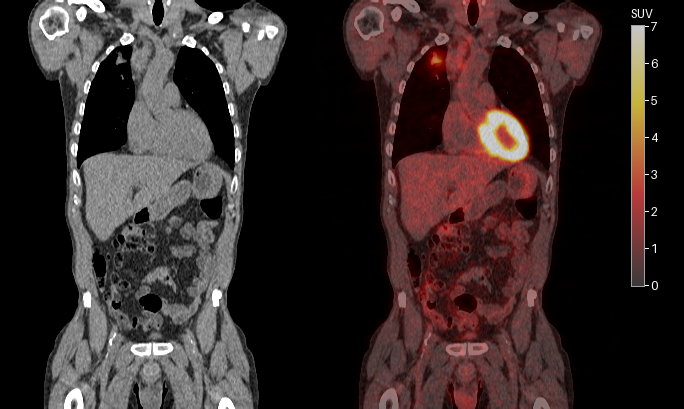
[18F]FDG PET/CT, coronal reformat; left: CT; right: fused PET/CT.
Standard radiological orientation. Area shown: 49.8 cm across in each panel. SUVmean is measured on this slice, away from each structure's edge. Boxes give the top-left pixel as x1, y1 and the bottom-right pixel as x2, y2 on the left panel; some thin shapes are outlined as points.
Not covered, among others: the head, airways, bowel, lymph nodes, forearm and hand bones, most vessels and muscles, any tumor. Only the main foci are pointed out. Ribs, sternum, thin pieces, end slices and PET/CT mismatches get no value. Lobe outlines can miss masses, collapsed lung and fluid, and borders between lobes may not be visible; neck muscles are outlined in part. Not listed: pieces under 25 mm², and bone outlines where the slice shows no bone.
The plane lies in the front part of the trunk.
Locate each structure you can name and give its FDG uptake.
Outlined structures:
- Urinary bladder: x1=150 y1=332 x2=159 y2=339
- Liver: x1=84 y1=152 x2=195 y2=239; SUVmean about 1.5
- Left lower lobe: x1=227 y1=161 x2=232 y2=168
- Right lower lobe: outline 112,144 116,144 118,147 88,155 78,166 77,154 79,146 111,146
- Right middle lobe: x1=79 y1=105 x2=132 y2=145; SUVmean about 0.4, well below the liver
- Left upper lobe: x1=174 y1=47 x2=233 y2=160; SUVmean about 0.4, well below the liver
- Right upper lobe: x1=86 y1=58 x2=133 y2=106; SUVmean about 0.4, well below the liver
- Stomach: x1=145 y1=163 x2=221 y2=220; SUVmean about 1.3, similar to the liver
- Left thyroid lobe: x1=161 y1=11 x2=173 y2=27
- Right thyroid lobe: x1=144 y1=9 x2=153 y2=25; SUVmean about 1.1, below the liver
- Myocardium: outline 175,109 190,111 204,122 212,139 210,155 205,158 186,157 167,142 164,136 163,124 171,123 171,113; over SUV 7, where the scale ends
- Right atrium: x1=126 y1=101 x2=155 y2=151; SUVmean about 1.2, below the liver
- Left ventricle: x1=176 y1=118 x2=207 y2=155 and x1=164 y1=114 x2=171 y2=123; SUVmean about 4.5, well above the liver
- Right ventricle: x1=148 y1=122 x2=185 y2=157; SUVmean about 2.0, above the liver
- Aorta: x1=142 y1=51 x2=173 y2=117; SUVmean about 1.1, below the liver
- Left external iliac or femoral artery: x1=187 y1=328 x2=196 y2=352
- Right external iliac or femoral artery: x1=107 y1=326 x2=116 y2=350
- Left femoral vein: x1=183 y1=336 x2=191 y2=352; SUVmean about 0.7, below the liver
- Right external iliac or femoral vein: x1=111 y1=334 x2=120 y2=352; SUVmean about 0.9, below the liver
- Pulmonary artery: x1=164 y1=83 x2=179 y2=106; SUVmean about 1.2, below the liver
- Left iliopsoas: x1=197 y1=300 x2=214 y2=352; SUVmean about 0.7
- Right iliopsoas: x1=89 y1=306 x2=106 y2=352; SUVmean about 0.8
- Left pubic bone near the pubic tubercle: x1=153 y1=343 x2=172 y2=354; SUVmean about 1.1
- Left ilium: x1=213 y1=289 x2=220 y2=305
- Right pubic bone: x1=131 y1=343 x2=151 y2=355; SUVmean about 1.1
- Right ilium: x1=84 y1=293 x2=89 y2=307
- Left clavicle: x1=208 y1=11 x2=221 y2=23; SUVmean about 0.4
- Right clavicle: x1=67 y1=0 x2=103 y2=12; SUVmean about 0.6
- Left femur: x1=218 y1=398 x2=233 y2=408; SUVmean about 0.4
- Right femur: x1=64 y1=388 x2=82 y2=408; SUVmean about 0.5
- Left humerus: x1=258 y1=24 x2=276 y2=38; SUVmean about 0.5
- Right humerus: x1=39 y1=4 x2=67 y2=40; SUVmean about 0.4
- Left scapula: x1=243 y1=23 x2=248 y2=31
- Right scapula: x1=76 y1=4 x2=85 y2=20 and x1=55 y1=0 x2=62 y2=3; SUVmean about 0.8
- Right ribs: x1=120 y1=34 x2=132 y2=44 and x1=106 y1=47 x2=113 y2=53 and x1=92 y1=62 x2=99 y2=72 and x1=84 y1=81 x2=89 y2=93 and x1=80 y1=103 x2=83 y2=115 and x1=75 y1=124 x2=80 y2=134 and x1=71 y1=143 x2=77 y2=155 and x1=73 y1=171 x2=79 y2=185
- Left ribs: x1=182 y1=36 x2=195 y2=48 and x1=202 y1=47 x2=207 y2=55 and x1=215 y1=64 x2=221 y2=72 and x1=223 y1=83 x2=228 y2=93 and x1=227 y1=103 x2=232 y2=115 and x1=233 y1=126 x2=237 y2=138 and x1=235 y1=148 x2=239 y2=160 and x1=230 y1=176 x2=236 y2=192
A focus of increased uptake lies in the right lung field, at x1=115 y1=54 x2=128 y2=67; peak SUV 3.9 in this picture. A focus of increased uptake lies in the chest, near the midline, next to the aorta, at x1=143 y1=62 x2=147 y2=65; peak SUV 2.8 in this picture.